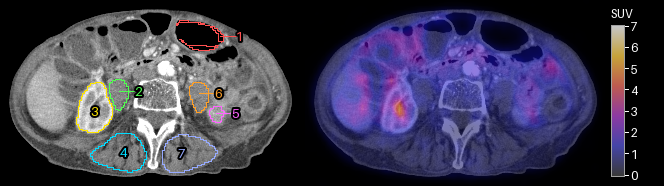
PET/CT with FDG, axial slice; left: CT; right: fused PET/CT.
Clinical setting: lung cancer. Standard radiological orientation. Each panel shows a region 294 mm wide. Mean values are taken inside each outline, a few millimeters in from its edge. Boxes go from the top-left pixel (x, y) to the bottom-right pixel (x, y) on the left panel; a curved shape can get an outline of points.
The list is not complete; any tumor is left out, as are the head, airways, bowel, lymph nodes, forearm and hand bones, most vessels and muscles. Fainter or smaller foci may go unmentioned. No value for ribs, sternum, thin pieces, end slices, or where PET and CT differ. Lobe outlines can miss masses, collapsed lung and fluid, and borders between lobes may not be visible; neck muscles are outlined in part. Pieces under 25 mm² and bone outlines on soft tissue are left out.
The slice passes through the abdomen.
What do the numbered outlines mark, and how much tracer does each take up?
1: stomach
2: right psoas, SUVmean 0.9
3: right kidney, SUVmean 2.4
4: right deep back muscles, SUVmean 0.7
5: left kidney
6: left psoas, SUVmean 0.9
7: left deep back muscles, SUVmean 0.7
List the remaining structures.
Liver: (27, 63) to (66, 129); SUVmean 1.7
Aorta: (161, 63) to (171, 73)
Vertebra: (133, 79) to (180, 113) and outline (139, 120) (149, 123) (155, 134) (165, 123) (174, 122) (174, 130) (160, 143) (154, 169) (149, 167) (149, 142) (143, 133) (138, 132); SUVmean 1.1
Increased uptake in or close to the right kidney lies at (91, 103) to (96, 114); peak SUV 5.0 in this picture.